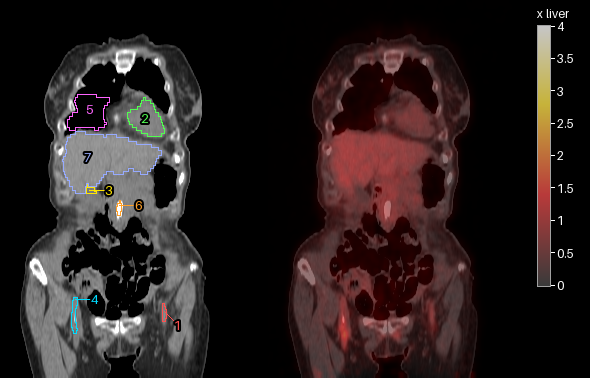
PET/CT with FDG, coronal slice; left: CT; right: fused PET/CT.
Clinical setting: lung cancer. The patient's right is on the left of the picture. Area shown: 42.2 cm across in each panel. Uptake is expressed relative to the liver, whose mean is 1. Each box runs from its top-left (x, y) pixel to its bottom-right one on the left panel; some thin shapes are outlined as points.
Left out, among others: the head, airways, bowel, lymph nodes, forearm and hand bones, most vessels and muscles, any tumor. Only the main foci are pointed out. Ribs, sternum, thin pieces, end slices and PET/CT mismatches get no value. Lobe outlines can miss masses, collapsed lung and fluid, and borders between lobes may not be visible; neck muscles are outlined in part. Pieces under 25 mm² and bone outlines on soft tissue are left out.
The plane lies in the front part of the trunk.
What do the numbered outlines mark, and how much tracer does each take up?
1: left external iliac or femoral artery
2: right ventricle, mean uptake 0.7 times the liver's
3: gallbladder
4: right external iliac or femoral artery
5: right middle lobe, mean uptake 0.3 times the liver's
6: aorta
7: liver, here 1.0 times the whole liver's mean
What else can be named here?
Left upper lobe: (127, 59) to (169, 108); mean uptake 0.2 times the liver's
Right upper lobe: (79, 66) to (123, 99)
Right external iliac or femoral vein: (76, 306) to (80, 327)
Left iliopsoas: (177, 281) to (188, 305)
Right iliopsoas: (48, 281) to (71, 324); mean uptake 0.3 times the liver's
Left pubic bone: (120, 319) to (139, 333)
Left ilium: (191, 266) to (196, 268)
Right ilium: (30, 259) to (46, 283); mean uptake 0.5 times the liver's
Right pubic bone: (95, 319) to (118, 333); mean uptake 0.6 times the liver's
Sternum: (115, 50) to (134, 74)
Right ribs: (77, 81) to (82, 86) and (69, 103) to (74, 108) and (58, 122) to (66, 130) and (55, 144) to (59, 149)
Left ribs: (164, 84) to (169, 90) and (168, 106) to (172, 115) and (170, 131) to (178, 140) and (178, 150) to (183, 155)